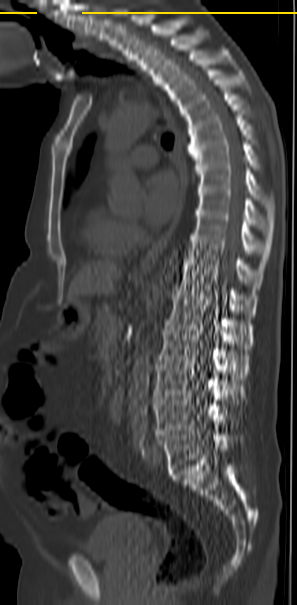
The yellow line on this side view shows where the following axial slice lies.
Level: C3.
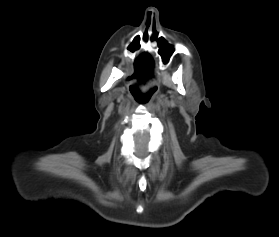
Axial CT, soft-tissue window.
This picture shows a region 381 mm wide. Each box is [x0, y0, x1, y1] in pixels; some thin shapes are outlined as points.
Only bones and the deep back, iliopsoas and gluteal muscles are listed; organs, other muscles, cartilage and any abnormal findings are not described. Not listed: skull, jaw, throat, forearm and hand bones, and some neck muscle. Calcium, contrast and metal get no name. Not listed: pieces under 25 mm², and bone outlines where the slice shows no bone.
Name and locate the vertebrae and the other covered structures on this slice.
Part of C2 at [136, 105, 147, 112]. C3 vertebra: [132, 113, 160, 126] and [124, 117, 128, 122]. The part of C4 is at [150, 127, 162, 135] and [123, 129, 133, 135]. The part of C5 is at [123, 138, 133, 152] and [149, 141, 159, 151]. Part of C6: [125, 152, 150, 169]. Part of C7 at [139, 176, 145, 190]. Part of T1: [137, 206, 142, 211]. Left deep back muscles (part) at [149, 159, 167, 195]. The right deep back muscles (part) are at [115, 163, 135, 197].